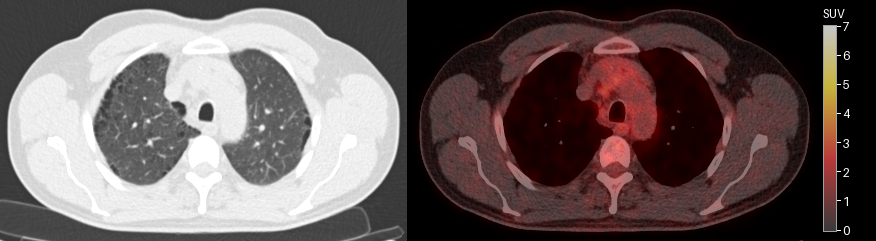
[18F]FDG PET/CT, axial slice (lung window); CT on the left, PET fused with CT on the right.
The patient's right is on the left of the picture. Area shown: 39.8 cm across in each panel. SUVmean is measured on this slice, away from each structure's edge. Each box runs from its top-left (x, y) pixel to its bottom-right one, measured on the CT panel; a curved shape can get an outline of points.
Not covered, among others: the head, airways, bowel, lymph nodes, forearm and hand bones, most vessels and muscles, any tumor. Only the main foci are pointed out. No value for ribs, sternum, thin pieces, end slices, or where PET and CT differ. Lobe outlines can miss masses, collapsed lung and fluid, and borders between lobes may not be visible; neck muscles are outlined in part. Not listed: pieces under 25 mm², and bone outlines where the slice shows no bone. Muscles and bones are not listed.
The slice passes through the chest.
Left upper lobe, (223, 49) to (311, 185), SUVmean 0.5. Right upper lobe, (94, 53) to (199, 185), SUVmean 0.5. Aorta (212, 81) to (243, 134): SUVmean 1.7.